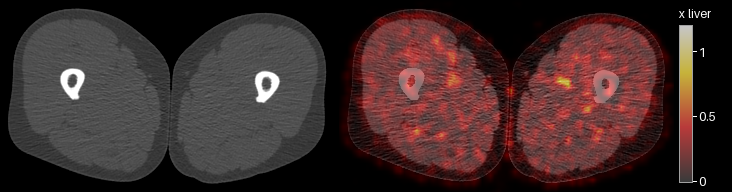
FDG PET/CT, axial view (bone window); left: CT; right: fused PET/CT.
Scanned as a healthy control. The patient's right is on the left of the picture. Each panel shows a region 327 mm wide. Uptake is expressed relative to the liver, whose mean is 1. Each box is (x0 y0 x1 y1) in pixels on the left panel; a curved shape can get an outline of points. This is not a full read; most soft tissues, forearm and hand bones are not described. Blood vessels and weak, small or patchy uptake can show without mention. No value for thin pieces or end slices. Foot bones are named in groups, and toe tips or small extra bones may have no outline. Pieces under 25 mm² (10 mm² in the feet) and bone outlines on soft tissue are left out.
Thigh level.
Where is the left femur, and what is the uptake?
At (254 70 279 103); mean uptake 0.2 times the liver's.
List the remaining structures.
Right femur: (59 67 85 99); mean uptake 0.3 times the liver's